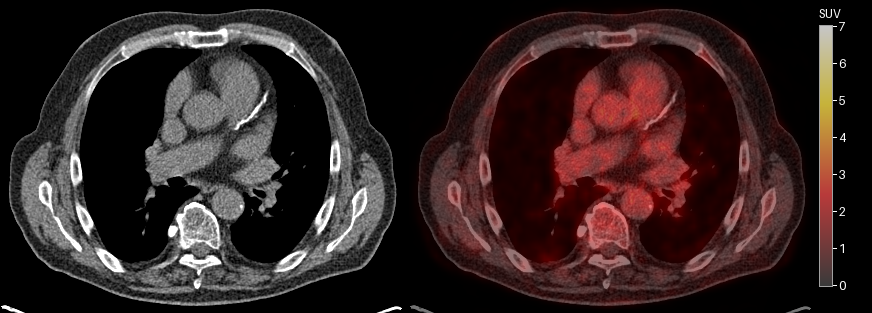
PET/CT with FDG, axial slice; CT on the left, PET fused with CT on the right.
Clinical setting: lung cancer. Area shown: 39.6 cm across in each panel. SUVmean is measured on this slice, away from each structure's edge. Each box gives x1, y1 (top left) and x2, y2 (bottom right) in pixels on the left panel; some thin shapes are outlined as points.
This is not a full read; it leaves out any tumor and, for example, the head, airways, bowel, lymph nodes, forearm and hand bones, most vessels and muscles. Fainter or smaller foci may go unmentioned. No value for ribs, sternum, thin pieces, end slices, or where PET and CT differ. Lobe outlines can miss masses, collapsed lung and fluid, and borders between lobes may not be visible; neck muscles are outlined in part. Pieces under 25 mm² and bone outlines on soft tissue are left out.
The slice passes through the chest.
[{"structure": "left lower lobe", "location": "x1=230 y1=187 x2=322 y2=261", "uptake": "SUVmean 0.7"}, {"structure": "right lower lobe", "location": "x1=87 y1=179 x2=196 y2=263", "uptake": "SUVmean 0.8"}, {"structure": "left upper lobe", "location": "x1=244 y1=45 x2=330 y2=195", "uptake": "SUVmean 0.6"}, {"structure": "right upper lobe", "location": "x1=81 y1=50 x2=199 y2=198", "uptake": "SUVmean 0.5"}, {"structure": "right atrium", "location": "x1=163 y1=76 x2=188 y2=113", "uptake": "SUVmean 2.0"}, {"structure": "aorta", "location": "x1=183 y1=93 x2=222 y2=127 and x1=212 y1=188 x2=243 y2=220", "uptake": "SUVmean 2.2"}, {"structure": "main pulmonary artery", "location": "x1=209 y1=60 x2=259 y2=115", "uptake": "SUVmean 1.9"}, {"structure": "pulmonary artery", "location": "x1=150 y1=141 x2=214 y2=180 and x1=267 y1=194 x2=276 y2=204", "uptake": "SUVmean 1.9"}, {"structure": "left deep back muscles", "location": "x1=204 y1=268 x2=248 y2=286", "uptake": "SUVmean 0.6"}, {"structure": "right deep back muscles", "location": "x1=154 y1=267 x2=191 y2=286", "uptake": "SUVmean 0.8"}, {"structure": "left scapula", "location": "outline 362,189 366,192 363,211 354,219 351,229 331,250 327,251 328,245 351,224 352,200", "uptake": "SUVmean 1.2"}, {"structure": "right scapula", "location": "outline 43,182 48,183 51,188 53,215 58,217 63,229 80,246 81,250 78,250 65,236 53,217 51,210 39,199 39,186", "uptake": "SUVmean 1.3"}, {"structure": "sternum", "location": "x1=186 y1=30 x2=227 y2=47"}, {"structure": "vertebrae (parts of two levels)", "location": "x1=177 y1=202 x2=219 y2=247 and x1=180 y1=256 x2=220 y2=273 and x1=194 y1=279 x2=200 y2=287", "uptake": "SUVmean 1.9"}, {"structure": "right ribs", "location": "x1=86 y1=55 x2=121 y2=100 and x1=70 y1=154 x2=80 y2=186 and x1=77 y1=205 x2=92 y2=233 and x1=98 y1=250 x2=123 y2=272"}, {"structure": "left ribs", "location": "x1=298 y1=57 x2=316 y2=78 and x1=331 y1=144 x2=339 y2=173 and x1=315 y1=197 x2=333 y2=233 and x1=275 y1=251 x2=303 y2=270"}]